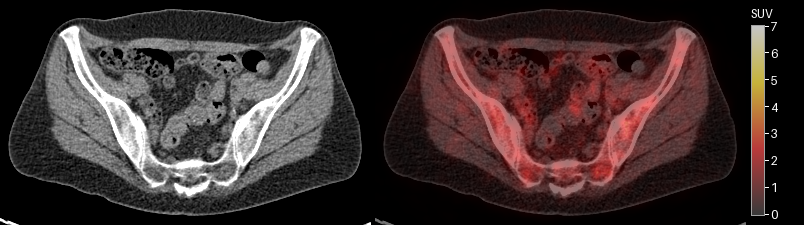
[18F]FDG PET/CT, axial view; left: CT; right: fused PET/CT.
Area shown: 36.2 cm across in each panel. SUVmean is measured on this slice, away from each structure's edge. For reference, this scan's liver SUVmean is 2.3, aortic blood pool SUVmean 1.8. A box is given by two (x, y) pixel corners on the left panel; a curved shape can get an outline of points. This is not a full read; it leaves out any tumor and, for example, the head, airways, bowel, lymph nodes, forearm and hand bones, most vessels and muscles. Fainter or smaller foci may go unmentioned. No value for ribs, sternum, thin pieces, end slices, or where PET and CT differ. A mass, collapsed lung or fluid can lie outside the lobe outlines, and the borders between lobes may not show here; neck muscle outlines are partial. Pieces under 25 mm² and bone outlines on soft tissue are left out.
The slice passes through the pelvis.
The left iliac vein is at (231, 91)-(242, 103). The right iliac vein is at (141, 87)-(147, 92). Left gluteus maximus, outline (314, 131) (319, 134) (319, 141) (310, 154) (274, 167) (251, 183) (240, 184) (241, 176) (263, 159), SUVmean 0.6. Right gluteus maximus, outline (54, 119) (133, 167) (145, 187) (134, 186) (113, 170) (61, 146) (51, 130), SUVmean 0.7. Left gluteus medius, outline (320, 58) (327, 59) (330, 67) (327, 109) (310, 126) (265, 152) (261, 147) (269, 130) (308, 90), SUVmean 0.8. Right gluteus medius outline (51, 65) (59, 68) (74, 95) (110, 127) (114, 138) (111, 143) (103, 143) (52, 109) (46, 90) (46, 73): SUVmean 0.9. The left gluteus minimus is at outline (309, 64) (313, 64) (313, 70) (301, 95) (290, 106) (280, 110) (283, 102) (303, 77). Right gluteus minimus, outline (61, 48) (67, 51) (74, 73) (96, 99) (102, 112) (92, 107) (69, 84) (61, 64), SUVmean 1.0. Left iliopsoas, outline (295, 45) (299, 48) (299, 55) (281, 89) (264, 100) (243, 97) (238, 93) (235, 81) (241, 74) (254, 74) (268, 81) (285, 63), SUVmean 1.1. The right iliopsoas is at (88, 59)-(144, 98), SUVmean 1.0. Left ilium, outline (303, 28) (319, 33) (304, 72) (288, 97) (274, 111) (256, 152) (241, 166) (235, 137) (240, 119) (258, 102) (271, 98) (285, 86) (297, 64), SUVmean 1.9. Right ilium outline (69, 27) (79, 30) (77, 40) (94, 80) (124, 102) (134, 114) (142, 138) (137, 163) (118, 143) (103, 105) (78, 77) (68, 45) (60, 35): SUVmean 1.9. Sacrum outline (140, 121) (145, 127) (151, 155) (168, 165) (191, 159) (216, 162) (225, 154) (226, 144) (237, 122) (234, 131) (239, 162) (236, 178) (228, 186) (217, 184) (211, 178) (205, 189) (188, 195) (175, 189) (178, 178) (169, 172) (164, 184) (152, 187) (140, 170) (143, 155): SUVmean 1.7.